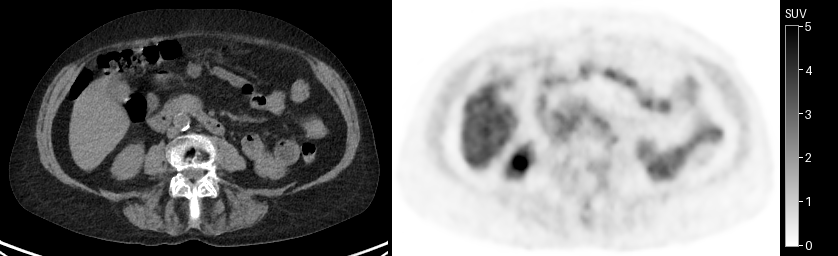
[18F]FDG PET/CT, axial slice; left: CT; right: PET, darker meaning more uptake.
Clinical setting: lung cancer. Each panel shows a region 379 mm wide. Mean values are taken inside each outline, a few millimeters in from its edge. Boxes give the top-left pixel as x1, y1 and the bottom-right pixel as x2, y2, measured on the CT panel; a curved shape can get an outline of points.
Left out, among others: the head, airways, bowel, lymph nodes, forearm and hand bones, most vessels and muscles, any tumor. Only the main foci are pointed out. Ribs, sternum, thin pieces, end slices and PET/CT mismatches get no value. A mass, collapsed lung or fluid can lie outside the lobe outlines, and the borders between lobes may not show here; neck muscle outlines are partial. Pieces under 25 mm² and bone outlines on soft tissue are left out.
The slice passes through the abdomen.
| Structure | Location | Uptake |
|---|---|---|
| gallbladder | x1=110 y1=80 x2=129 y2=101 | SUVmean about 1.2, well below the liver |
| right kidney | x1=110 y1=143 x2=143 y2=179 | SUVmean about 4.6, above the liver |
| liver | x1=69 y1=77 x2=129 y2=170 | SUVmean about 3.0 |
| pancreas | x1=167 y1=97 x2=188 y2=107 | - |
| stomach | x1=215 y1=43 x2=241 y2=61 | - |
| aorta | x1=173 y1=113 x2=189 y2=130 | - |
| inferior vena cava | x1=167 y1=126 x2=177 y2=138 | - |
| left deep back muscles | x1=202 y1=191 x2=263 y2=233 | SUVmean about 0.7 |
| right deep back muscles | x1=126 y1=194 x2=186 y2=233 | SUVmean about 0.7 |
| left psoas | x1=221 y1=142 x2=243 y2=171 | SUVmean about 0.8 |
| right psoas | x1=144 y1=144 x2=164 y2=176 | SUVmean about 0.9 |
| vertebrae (parts of two levels) | x1=166 y1=135 x2=214 y2=169 and x1=202 y1=164 x2=222 y2=196 and x1=169 y1=174 x2=183 y2=195 and x1=175 y1=183 x2=197 y2=219 and x1=196 y1=183 x2=212 y2=196 | SUVmean about 1.1 |
Increased uptake in or close to the right kidney lies at x1=121 y1=155 x2=134 y2=169; peak over SUV 5, where the scale ends.